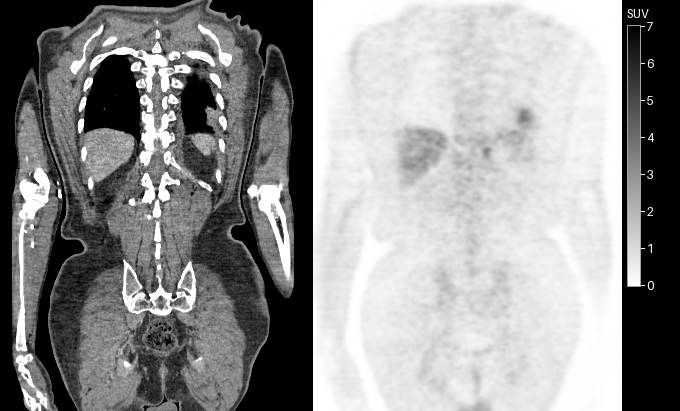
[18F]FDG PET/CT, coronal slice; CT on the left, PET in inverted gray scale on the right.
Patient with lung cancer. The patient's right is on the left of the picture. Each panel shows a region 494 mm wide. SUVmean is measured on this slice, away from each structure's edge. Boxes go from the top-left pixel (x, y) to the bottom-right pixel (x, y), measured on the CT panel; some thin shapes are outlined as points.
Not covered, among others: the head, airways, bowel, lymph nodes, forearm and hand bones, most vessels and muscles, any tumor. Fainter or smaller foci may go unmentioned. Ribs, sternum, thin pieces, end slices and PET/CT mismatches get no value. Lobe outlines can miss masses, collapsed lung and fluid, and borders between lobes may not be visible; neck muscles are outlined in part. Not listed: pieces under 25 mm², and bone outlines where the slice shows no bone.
The plane lies in the back part of the trunk.
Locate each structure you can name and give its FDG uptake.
On this slice:
Liver: (87, 129) to (132, 181); SUVmean 2.4
Left lower lobe: (181, 83) to (214, 132)
Right lower lobe: (84, 56) to (139, 140); SUVmean 0.5
Spleen: (192, 134) to (214, 154); SUVmean 1.9
Left deep back muscles: (162, 184) to (205, 291) and (160, 28) to (181, 53); SUVmean 0.9
Right deep back muscles: (113, 204) to (155, 291) and (132, 27) to (153, 51); SUVmean 0.9
Left gluteus maximus: (185, 269) to (239, 404); SUVmean 0.7
Right gluteus maximus: (77, 267) to (137, 410); SUVmean 0.8
Left ilium: (178, 262) to (195, 302); SUVmean 1.5
Right ilium: (123, 260) to (140, 302); SUVmean 1.6
Right ischium: (124, 361) to (129, 366)
Sacrum: (128, 279) to (191, 314); SUVmean 1.1
Left humerus: (248, 184) to (264, 200) and (277, 183) to (281, 197)
Right humerus: (20, 167) to (48, 202); SUVmean 0.4
Left scapula: outline (199, 24) (215, 36) (220, 50) (229, 54) (230, 60) (228, 65) (224, 65) (219, 60) (216, 42) (210, 35) (199, 30); SUVmean 0.8
Right scapula: outline (100, 26) (100, 32) (91, 37) (87, 42) (84, 49) (84, 60) (74, 73) (71, 70) (72, 62) (74, 60) (79, 60) (82, 57) (85, 42)
Vertebrae (parts of 14 levels): (155, 30) to (159, 38) and (152, 42) to (160, 51) and (136, 50) to (165, 66) and (169, 51) to (179, 59) and (140, 67) to (153, 77) and (158, 67) to (174, 81) and (146, 78) to (151, 90) and (161, 79) to (168, 90) and (162, 97) to (165, 107) and (147, 99) to (151, 111) and (145, 114) to (154, 130) and (159, 114) to (167, 130) and (145, 131) to (167, 149) and (141, 152) to (151, 164) and (164, 152) to (169, 163) and outline (165, 172) (167, 172) (167, 175) (171, 179) (178, 180) (179, 183) (166, 183) (163, 187) (162, 200) (158, 196) (158, 193) (161, 178) and (140, 174) to (153, 201) and (165, 189) to (168, 199) and (142, 191) to (148, 201) and (129, 198) to (134, 204) and (152, 201) to (159, 216) and (154, 222) to (160, 240) and (155, 244) to (159, 258) and (157, 265) to (159, 268); SUVmean 1.4
Right ribs: (104, 37) to (114, 45) and outline (124, 47) (133, 49) (134, 53) (108, 53) (91, 68) (91, 61) (95, 56) and (131, 62) to (140, 70) and (84, 78) to (92, 90) and (137, 79) to (144, 86) and (140, 94) to (146, 104) and (79, 97) to (85, 110) and (141, 111) to (145, 121) and (79, 119) to (83, 131) and (141, 133) to (143, 139) and (82, 146) to (85, 160) and (89, 176) to (92, 188)
Left ribs: (187, 51) to (214, 65) and (174, 64) to (189, 72) and (210, 73) to (219, 86) and (170, 79) to (181, 87) and (216, 93) to (222, 108) and (168, 94) to (176, 103) and (168, 111) to (174, 120) and (219, 116) to (225, 128) and (170, 133) to (173, 141) and (219, 139) to (223, 150) and (171, 158) to (178, 167) and (216, 170) to (219, 181) and (199, 181) to (210, 190)
A focus of increased uptake lies in the chest, left of the midline, next to the left lower lobe, at (207, 112) to (209, 120); peak SUV 3.6 in this picture.